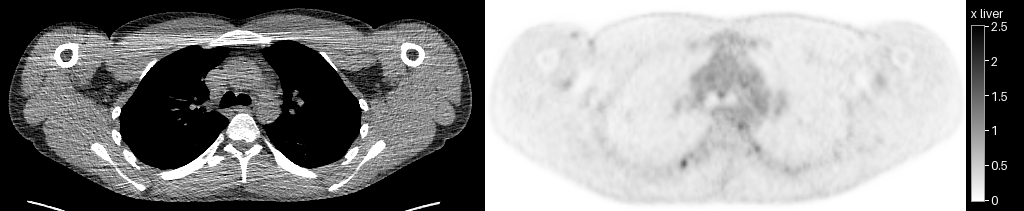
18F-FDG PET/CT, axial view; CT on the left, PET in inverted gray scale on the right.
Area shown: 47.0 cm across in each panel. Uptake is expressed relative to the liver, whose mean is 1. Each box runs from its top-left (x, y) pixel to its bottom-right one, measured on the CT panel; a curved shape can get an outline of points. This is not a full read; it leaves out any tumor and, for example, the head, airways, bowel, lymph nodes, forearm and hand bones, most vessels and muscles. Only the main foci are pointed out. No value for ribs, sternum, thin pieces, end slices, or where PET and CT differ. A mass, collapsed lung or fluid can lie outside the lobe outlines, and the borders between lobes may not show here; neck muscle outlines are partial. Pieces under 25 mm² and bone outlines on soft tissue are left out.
Chest.
| Structure | Location | Uptake |
|---|---|---|
| left lower lobe | (262, 121) to (344, 166) | mean uptake 0.3 times the liver's |
| right lower lobe | outline (220, 120) (227, 123) (209, 147) (184, 165) (157, 168) (142, 162) (133, 153) (184, 140) | mean uptake 0.3 times the liver's |
| left upper lobe | (262, 43) to (358, 148) | mean uptake 0.3 times the liver's |
| right upper lobe | (121, 48) to (226, 150) | mean uptake 0.2 times the liver's |
| aorta | (228, 62) to (278, 122) | mean uptake 0.8 times the liver's |
| left deep back muscles | (249, 156) to (280, 186) | mean uptake 0.3 times the liver's |
| right deep back muscles | (200, 158) to (239, 185) | mean uptake 0.3 times the liver's |
| left humerus | (401, 43) to (424, 66) | mean uptake 0.2 times the liver's |
| right humerus | (54, 43) to (78, 67) | mean uptake 0.2 times the liver's |
| left scapula | (356, 140) to (384, 170) and (330, 174) to (353, 189) | - |
| right scapula | outline (94, 143) (100, 144) (105, 149) (123, 175) (142, 185) (143, 189) (138, 189) (124, 178) (113, 164) (100, 157) (92, 149) | - |
| sternum | (211, 30) to (268, 45) | - |
| vertebrae (parts of two levels) | (227, 114) to (259, 140) and (225, 144) to (239, 154) and (246, 146) to (259, 154) and (209, 155) to (223, 166) and (240, 157) to (248, 181) | mean uptake 0.6 times the liver's |
| right ribs | (142, 61) to (154, 76) and (112, 107) to (119, 117) and (112, 130) to (120, 142) and outline (220, 136) (222, 141) (210, 158) (198, 168) (173, 178) (163, 178) (160, 174) (181, 169) (200, 156) and (124, 151) to (136, 166) | - |
| left ribs | (322, 52) to (334, 67) and (360, 99) to (367, 109) and (361, 124) to (367, 135) and outline (269, 145) (290, 162) (313, 172) (316, 176) (302, 176) (284, 168) (276, 161) and (344, 149) to (357, 162) | - |